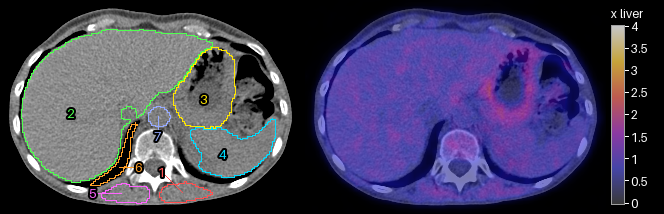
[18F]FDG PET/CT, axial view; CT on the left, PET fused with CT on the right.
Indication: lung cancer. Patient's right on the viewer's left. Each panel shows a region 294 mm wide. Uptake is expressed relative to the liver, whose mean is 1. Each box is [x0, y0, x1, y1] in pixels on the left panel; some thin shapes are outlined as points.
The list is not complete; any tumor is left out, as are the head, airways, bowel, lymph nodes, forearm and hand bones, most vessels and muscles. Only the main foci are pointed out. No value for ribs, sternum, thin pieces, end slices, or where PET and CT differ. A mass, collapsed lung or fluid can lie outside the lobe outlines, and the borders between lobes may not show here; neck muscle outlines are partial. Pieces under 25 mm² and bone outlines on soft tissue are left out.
Level of the lung bases and upper abdomen.
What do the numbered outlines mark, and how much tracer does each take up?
1: left deep back muscles, mean uptake 1.1 times the liver's
2: liver, here 1.0 times the whole liver's mean
3: stomach, mean uptake 1.1 times the liver's; within 1 cm of its outline or inside it: peak uptake 2.1 times the liver's mean
4: spleen, mean uptake 1.0 times the liver's
5: right deep back muscles, mean uptake 1.1 times the liver's
6: right lower lobe
7: aorta, mean uptake 0.9 times the liver's
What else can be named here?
Left lower lobe: [181, 156, 200, 177] and [235, 44, 246, 49]
Inferior vena cava: [122, 107, 135, 120]
Vertebra: [130, 129, 175, 191]; mean uptake 1.2 times the liver's
Right ribs: [30, 52, 41, 65] and [16, 81, 23, 94] and [13, 115, 18, 132] and [27, 155, 38, 169] and [127, 160, 135, 174] and [67, 186, 86, 192]
Left ribs: [248, 44, 263, 54] and [270, 72, 278, 81] and [281, 99, 286, 114] and [273, 138, 281, 154] and [174, 159, 187, 176] and [230, 178, 246, 186]